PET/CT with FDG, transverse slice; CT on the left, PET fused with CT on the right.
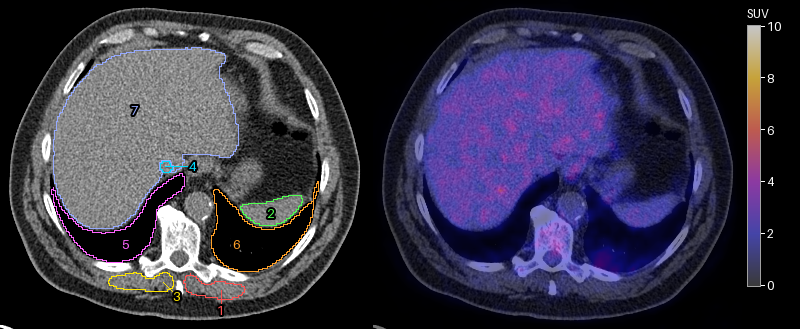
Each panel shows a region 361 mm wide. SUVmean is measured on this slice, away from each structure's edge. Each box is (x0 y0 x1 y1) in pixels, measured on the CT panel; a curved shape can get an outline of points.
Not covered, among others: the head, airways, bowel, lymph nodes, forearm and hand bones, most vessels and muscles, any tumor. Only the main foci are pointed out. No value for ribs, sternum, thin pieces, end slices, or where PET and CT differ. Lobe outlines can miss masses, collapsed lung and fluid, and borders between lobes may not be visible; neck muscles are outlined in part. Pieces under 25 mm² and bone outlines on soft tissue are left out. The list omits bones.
Level of the lung bases and upper abdomen.
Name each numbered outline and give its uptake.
1: left paraspinal muscles, mean SUV 0.8
2: spleen, mean SUV 2.1
3: right paraspinal muscles, mean SUV 0.8
4: IVC
5: lower lobe of the right lung, mean SUV 0.6
6: lower lobe of the left lung, mean SUV 1.1
7: liver, mean SUV 2.6
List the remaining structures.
Stomach with its contents: (226 161 261 198) and (222 78 245 114); mean SUV 1.8; in or next to it: SUV up to 4.5 here
Aorta: (185 192 213 220); mean SUV 1.5